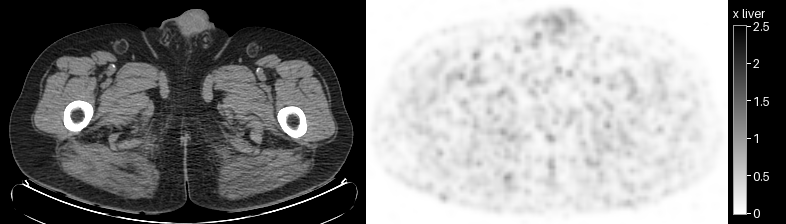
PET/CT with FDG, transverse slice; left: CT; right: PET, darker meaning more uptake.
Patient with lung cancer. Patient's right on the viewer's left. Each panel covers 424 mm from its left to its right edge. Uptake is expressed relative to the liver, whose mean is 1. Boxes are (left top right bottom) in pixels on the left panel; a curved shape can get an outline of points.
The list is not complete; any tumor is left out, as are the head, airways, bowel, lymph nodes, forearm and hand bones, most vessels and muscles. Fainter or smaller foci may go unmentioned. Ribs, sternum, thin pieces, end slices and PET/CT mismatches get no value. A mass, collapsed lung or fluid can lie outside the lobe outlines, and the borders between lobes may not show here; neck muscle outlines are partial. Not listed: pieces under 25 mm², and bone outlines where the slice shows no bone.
Level of the upper thighs, below the pelvic bones.
| Structure | Location | Uptake |
|---|---|---|
| left gluteus maximus | (222 149 306 195) | mean uptake 0.2 times the liver's |
| right gluteus maximus | (60 145 155 196) | mean uptake 0.3 times the liver's |
| left femur | (278 106 306 137) | mean uptake 0.2 times the liver's |
| right femur | (64 100 92 131) | mean uptake 0.2 times the liver's |